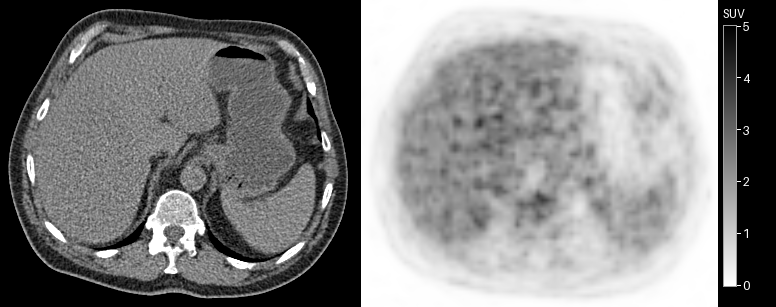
[18F]FDG PET/CT, axial view; CT on the left, PET in inverted gray scale on the right.
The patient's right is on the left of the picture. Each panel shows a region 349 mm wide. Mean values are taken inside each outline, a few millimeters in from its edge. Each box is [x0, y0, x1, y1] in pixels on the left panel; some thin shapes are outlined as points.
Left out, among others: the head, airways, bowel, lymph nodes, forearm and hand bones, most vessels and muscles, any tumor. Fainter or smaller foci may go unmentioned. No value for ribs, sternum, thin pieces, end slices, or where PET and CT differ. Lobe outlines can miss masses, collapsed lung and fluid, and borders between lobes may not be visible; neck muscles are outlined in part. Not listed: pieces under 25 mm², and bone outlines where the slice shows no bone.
Abdomen.
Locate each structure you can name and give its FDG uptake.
Liver, [35, 37, 226, 243], SUVmean about 2.3. Left lower lobe: [210, 236, 239, 257] and [309, 104, 313, 113]. Right lower lobe: [121, 227, 142, 243]. The spleen is at [221, 164, 314, 252], SUVmean about 1.8. Stomach, [203, 44, 294, 198], SUVmean about 1.0. The aorta is at [180, 164, 205, 190], SUVmean about 2.0. Inferior vena cava at [149, 144, 162, 155]. Left deep back muscles [180, 251, 239, 283]: SUVmean about 0.9. Right deep back muscles [107, 245, 163, 277]: SUVmean about 1.0. Vertebrae (parts of two levels) [149, 190, 201, 255] and [155, 244, 180, 272]: SUVmean about 2.4. Right ribs at [38, 99, 48, 118] and [27, 153, 32, 181] and [46, 221, 65, 241] and [97, 250, 116, 257]. The left ribs are at [321, 131, 330, 149] and [323, 184, 331, 206] and [278, 242, 303, 261] and [229, 258, 256, 267].